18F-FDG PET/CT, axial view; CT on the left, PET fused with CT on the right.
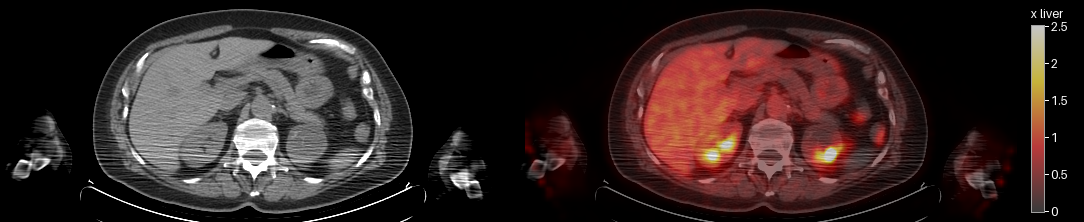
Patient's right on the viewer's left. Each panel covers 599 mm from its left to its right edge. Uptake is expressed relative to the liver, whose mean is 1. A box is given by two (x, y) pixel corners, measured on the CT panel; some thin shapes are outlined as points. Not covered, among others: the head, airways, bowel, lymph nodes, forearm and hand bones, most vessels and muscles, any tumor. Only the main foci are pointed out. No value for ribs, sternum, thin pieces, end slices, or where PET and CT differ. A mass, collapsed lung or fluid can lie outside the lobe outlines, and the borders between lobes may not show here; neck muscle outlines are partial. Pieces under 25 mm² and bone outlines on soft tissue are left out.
Abdomen.
| Structure | Location | Uptake |
|---|---|---|
| left adrenal | (278, 107)-(288, 116) | - |
| left kidney | (287, 125)-(327, 162) | about 0.8 x liver |
| right kidney | (182, 122)-(227, 166) | about 1.5 x liver |
| liver | (129, 36)-(274, 171) | mean uptake on this slice 1.0 times the whole liver's mean |
| pancreas | outline (260, 68) (281, 72) (305, 110) (323, 118) (322, 128) (294, 119) (285, 106) (287, 102) (280, 98) (278, 86) (272, 80) (265, 78) (242, 82) (242, 77) (247, 72) | about 0.5 x liver |
| spleen | (326, 148)-(359, 169) | - |
| stomach with its contents | (238, 44)-(297, 71) and (296, 75)-(332, 107) | about 0.5 x liver |
| aorta | (251, 95)-(272, 117) | about 0.7 x liver |
| IVC | (220, 91)-(243, 110) | about 0.8 x liver |
| portal or splenic vein | (264, 79)-(279, 98) and (215, 80)-(231, 87) | - |
| left paraspinal muscles | (260, 174)-(310, 200) | about 0.3 x liver |
| right paraspinal muscles | (197, 173)-(249, 196) | about 0.4 x liver |
| left humerus | (452, 173)-(467, 186) | - |
| vertebrae (parts of two levels) | (238, 119)-(271, 129) and (232, 135)-(279, 178) | - |
| right ribs | (132, 149)-(143, 163) and (183, 179)-(198, 182) | - |
| left ribs | (364, 89)-(372, 98) and (374, 110)-(379, 124) and (357, 149)-(371, 166) and (305, 178)-(322, 182) | - |
On PET there is increased uptake at (305, 148)-(321, 161), in or next to the left kidney (peak above the display maximum of 2.5 x liver). On PET there is increased uptake at (191, 151)-(202, 160) and (205, 139)-(217, 149), in or next to the right kidney (brightest of these: peak above the display maximum of 2.5 x liver).